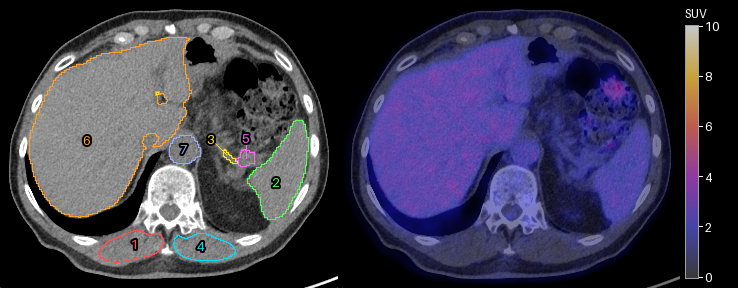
[18F]FDG PET/CT, axial view; CT on the left, PET fused with CT on the right.
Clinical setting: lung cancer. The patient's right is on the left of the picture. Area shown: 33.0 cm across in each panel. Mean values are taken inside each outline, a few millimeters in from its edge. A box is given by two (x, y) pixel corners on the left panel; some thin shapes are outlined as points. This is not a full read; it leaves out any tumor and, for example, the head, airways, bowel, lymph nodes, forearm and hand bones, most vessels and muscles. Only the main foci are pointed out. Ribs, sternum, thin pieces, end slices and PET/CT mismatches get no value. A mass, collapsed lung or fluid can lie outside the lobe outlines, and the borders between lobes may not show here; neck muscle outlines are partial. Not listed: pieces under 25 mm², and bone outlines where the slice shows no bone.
Lower chest and upper abdomen.
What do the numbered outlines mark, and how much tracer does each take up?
1: right deep back muscles, SUVmean 0.7
2: spleen, SUVmean 2.2, similar to the liver
3: portal and splenic vein
4: left deep back muscles, SUVmean 0.7
5: pancreas
6: liver, SUVmean 2.5
7: aorta, SUVmean 2.1, below the liver
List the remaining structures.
Left adrenal gland: (215, 157)-(226, 180)
Right lower lobe: outline (155, 154) (157, 159) (146, 177) (137, 213) (125, 226) (109, 233) (79, 234) (62, 228) (39, 205) (27, 179) (26, 158) (32, 182) (46, 205) (61, 217) (85, 220) (122, 206) (135, 193) (147, 163); SUVmean 1.1, below the liver
Stomach: (184, 37)-(229, 91); SUVmean 1.3, below the liver
Inferior vena cava: (143, 134)-(157, 146)
Vertebrae (parts of two levels): (144, 166)-(194, 234) and (163, 248)-(170, 253); SUVmean 1.6
Right ribs: (55, 56)-(73, 70) and (32, 95)-(40, 111) and (20, 138)-(26, 156) and (25, 185)-(40, 212) and (139, 205)-(146, 217) and (73, 237)-(95, 244)
Left ribs: (276, 52)-(291, 70) and (304, 96)-(312, 112) and (311, 136)-(318, 155) and (292, 185)-(307, 211) and (191, 205)-(204, 228) and (236, 236)-(259, 244)